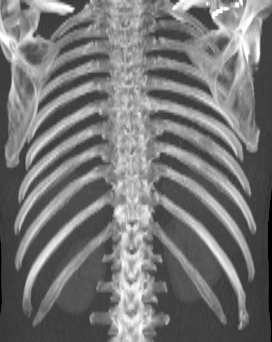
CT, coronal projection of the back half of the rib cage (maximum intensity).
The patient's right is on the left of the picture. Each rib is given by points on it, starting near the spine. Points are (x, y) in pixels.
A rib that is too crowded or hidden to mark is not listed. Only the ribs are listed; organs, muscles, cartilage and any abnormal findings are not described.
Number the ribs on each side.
Right rib 1: (96, 6)
Left rib 1: (155, 5)
Right rib 2: (96, 18) (74, 23) (54, 35)
Left rib 2: (154, 14) (196, 23)
Right rib 3: (96, 30) (75, 35)
Left rib 3: (154, 26) (196, 34)
Right rib 4: (96, 46) (76, 53) (55, 65)
Left rib 4: (155, 44) (176, 45)
Right rib 5: (97, 65) (76, 72) (56, 83)
Left rib 5: (155, 63) (176, 65) (197, 75)
Right rib 6: (97, 83) (77, 92) (57, 103)
Left rib 6: (156, 82) (177, 87) (198, 95)
Right rib 7: (98, 106) (78, 115) (58, 128)
Left rib 7: (157, 104) (178, 109) (199, 118)
Right rib 8: (100, 128) (80, 137) (60, 150)
Left rib 8: (158, 125) (179, 130) (201, 141)
Right rib 9: (101, 150) (81, 158) (61, 173)
Left rib 9: (159, 146) (181, 155) (202, 169)
Right rib 10: (102, 170) (82, 182) (62, 199)
Left rib 10: (161, 169) (182, 180) (204, 196)
Right rib 11: (104, 200) (83, 214) (62, 233)
Left rib 11: (162, 200) (183, 216) (203, 233)
Right rib 12: (103, 236) (82, 256) (61, 280)
Left rib 12: (162, 235) (182, 259) (203, 288)